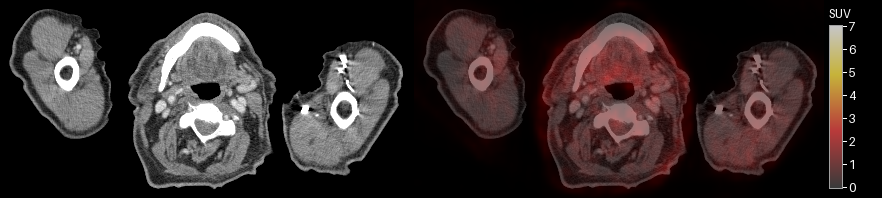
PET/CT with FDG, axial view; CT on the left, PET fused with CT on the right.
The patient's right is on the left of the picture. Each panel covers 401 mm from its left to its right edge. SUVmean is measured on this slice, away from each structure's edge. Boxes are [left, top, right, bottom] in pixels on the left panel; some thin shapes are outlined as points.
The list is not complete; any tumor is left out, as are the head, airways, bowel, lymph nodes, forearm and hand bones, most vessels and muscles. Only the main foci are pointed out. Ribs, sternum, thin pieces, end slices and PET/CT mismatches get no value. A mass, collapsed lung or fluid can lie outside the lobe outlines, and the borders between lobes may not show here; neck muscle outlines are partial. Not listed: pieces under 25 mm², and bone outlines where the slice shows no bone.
Level of the middle cervical spine.
The left humerus is at [331, 87, 358, 127], mean SUV 0.8. Right humerus, [54, 56, 78, 90], mean SUV 0.8. Cervical vertebra, [179, 103, 234, 141], mean SUV 0.8.